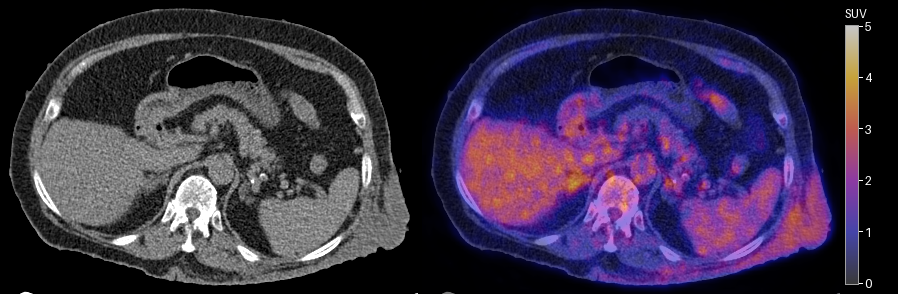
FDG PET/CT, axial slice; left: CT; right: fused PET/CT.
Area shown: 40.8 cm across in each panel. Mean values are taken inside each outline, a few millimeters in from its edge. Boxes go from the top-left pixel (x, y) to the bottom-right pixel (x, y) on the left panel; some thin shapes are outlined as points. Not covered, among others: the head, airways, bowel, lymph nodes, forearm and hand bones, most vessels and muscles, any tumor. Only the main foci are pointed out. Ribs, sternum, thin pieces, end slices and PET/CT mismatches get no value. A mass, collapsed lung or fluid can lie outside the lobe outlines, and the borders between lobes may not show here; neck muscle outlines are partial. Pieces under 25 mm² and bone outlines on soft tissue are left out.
The slice passes through the abdomen.
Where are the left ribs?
At (356, 117) to (364, 124) and (363, 154) to (370, 184) and (211, 212) to (221, 228) and (302, 236) to (341, 259) and (239, 246) to (258, 261).
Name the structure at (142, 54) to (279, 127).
Stomach with its contents, mean SUV 0.7.
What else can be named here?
Left paraspinal muscles: (196, 234) to (244, 268); mean SUV 1.1
Right paraspinal muscles: (132, 228) to (182, 256); mean SUV 1.2
Vertebrae (parts of two levels): (171, 176) to (216, 236) and (182, 233) to (193, 252); mean SUV 2.3
Portal or splenic vein: (157, 134) to (187, 145) and (309, 183) to (325, 196) and (249, 165) to (258, 173) and (282, 180) to (287, 187) and (297, 179) to (305, 184)
Left adrenal: (239, 182) to (253, 202)
Liver: (40, 117) to (199, 224); mean SUV 2.7
Spleen: (259, 168) to (359, 255); mean SUV 2.2
Pancreas: outline (217, 105) (242, 112) (248, 122) (261, 131) (267, 142) (265, 145) (273, 149) (281, 165) (278, 168) (260, 165) (259, 168) (254, 164) (256, 160) (246, 153) (245, 145) (240, 144) (239, 134) (230, 122) (206, 124) (202, 131) (191, 127) (196, 114); mean SUV 1.5
Right adrenal: (145, 169) to (170, 193)
Aorta: (208, 156) to (233, 184); mean SUV 2.1
IVC: (146, 152) to (187, 171); mean SUV 2.8
Right ribs: (46, 103) to (55, 118) and (34, 171) to (58, 213) and (162, 204) to (174, 220) and (112, 236) to (134, 244)